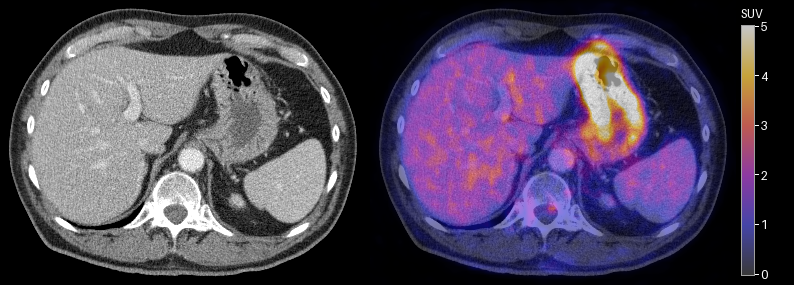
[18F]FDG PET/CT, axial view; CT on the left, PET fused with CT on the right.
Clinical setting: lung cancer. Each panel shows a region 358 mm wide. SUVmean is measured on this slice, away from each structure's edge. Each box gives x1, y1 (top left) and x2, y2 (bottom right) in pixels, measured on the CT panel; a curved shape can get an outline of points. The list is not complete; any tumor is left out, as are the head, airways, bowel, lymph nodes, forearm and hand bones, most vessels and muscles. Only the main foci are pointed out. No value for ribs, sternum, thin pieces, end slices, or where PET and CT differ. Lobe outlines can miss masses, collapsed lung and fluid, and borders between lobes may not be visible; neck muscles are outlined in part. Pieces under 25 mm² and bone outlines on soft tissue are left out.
The slice passes through the abdomen.
[{"structure": "left kidney", "location": "x1=231 y1=195 x2=241 y2=205"}, {"structure": "liver", "location": "x1=33 y1=47 x2=229 y2=223", "uptake": "mean SUV 2.0"}, {"structure": "lower lobe of the right lung", "location": "x1=103 y1=207 x2=139 y2=226"}, {"structure": "spleen", "location": "x1=244 y1=138 x2=326 y2=222", "uptake": "mean SUV 1.6"}, {"structure": "stomach with its contents", "location": "x1=196 y1=55 x2=278 y2=165", "uptake": "mean SUV 4.6; within 1 cm of its outline or inside it: peak above the display maximum of SUV 5"}, {"structure": "aorta", "location": "x1=179 y1=147 x2=204 y2=171", "uptake": "mean SUV 1.7"}, {"structure": "IVC", "location": "x1=137 y1=138 x2=164 y2=153", "uptake": "mean SUV 2.0"}, {"structure": "portal or splenic vein", "location": "x1=124 y1=84 x2=143 y2=120", "uptake": "mean SUV 1.7"}, {"structure": "left paraspinal muscles", "location": "x1=180 y1=234 x2=264 y2=262", "uptake": "mean SUV 0.5"}, {"structure": "right paraspinal muscles", "location": "x1=91 y1=231 x2=169 y2=257", "uptake": "mean SUV 0.5"}, {"structure": "vertebra", "location": "x1=150 y1=172 x2=210 y2=234", "uptake": "mean SUV 1.1"}, {"structure": "right ribs", "location": "x1=67 y1=46 x2=73 y2=56 and x1=40 y1=81 x2=49 y2=94 and x1=28 y1=117 x2=33 y2=133 and x1=30 y1=166 x2=38 y2=188 and x1=139 y1=203 x2=152 y2=224 and x1=56 y1=218 x2=76 y2=231 and x1=125 y1=218 x2=136 y2=226"}, {"structure": "left ribs", "location": "x1=297 y1=55 x2=307 y2=65 and x1=321 y1=87 x2=329 y2=102 and x1=333 y1=126 x2=338 y2=140 and x1=328 y1=172 x2=335 y2=189 and outline 204,206 214,219 232,235 226,235 210,227 203,220 201,211 and x1=287 y1=224 x2=306 y2=236"}]